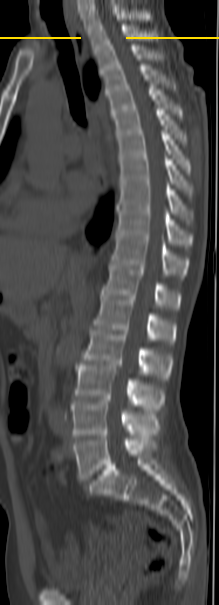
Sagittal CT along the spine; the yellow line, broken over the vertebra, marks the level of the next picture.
The line crosses the T2 vertebral body.
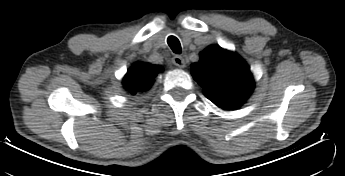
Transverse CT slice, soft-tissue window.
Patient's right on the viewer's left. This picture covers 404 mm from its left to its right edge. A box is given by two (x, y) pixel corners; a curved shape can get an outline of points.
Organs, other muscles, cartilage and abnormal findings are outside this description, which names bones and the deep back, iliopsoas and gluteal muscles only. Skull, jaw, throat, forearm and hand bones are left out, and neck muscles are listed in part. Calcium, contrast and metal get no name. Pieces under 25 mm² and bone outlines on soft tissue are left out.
The T2 vertebra is at (164, 70)-(191, 90) and outline (164, 95) (169, 96) (176, 102) (194, 98) (182, 111) (182, 126) (180, 128) (177, 126) (174, 110) (161, 98). Part of T3: (195, 102)-(207, 114) and (188, 94)-(194, 98). The left 1st rib is at (218, 39)-(233, 50). Left 2nd rib at (251, 66)-(261, 80). The left 3rd rib is at outline (204, 99) (224, 111) (237, 111) (253, 107) (246, 114) (227, 118) (209, 111). Right 1st rib: (115, 66)-(125, 79). The right 2nd rib is at (112, 96)-(126, 106). Left clavicle: (183, 17)-(208, 31). The right clavicle is at (132, 21)-(161, 43). The left scapula is at outline (290, 85) (302, 85) (303, 89) (288, 102) (282, 120) (282, 127) (287, 133) (285, 138) (277, 137) (277, 123) (274, 120) (255, 123) (232, 135) (234, 131) (277, 109) (285, 89). Right scapula at outline (58, 88) (67, 89) (75, 99) (95, 109) (93, 113) (89, 112) (74, 120) (72, 130) (77, 144) (74, 148) (61, 133) (68, 116) (62, 111) (54, 110) (48, 103) (49, 96). Left deep back muscles at (184, 108)-(207, 130). The right deep back muscles are at (147, 104)-(173, 128).